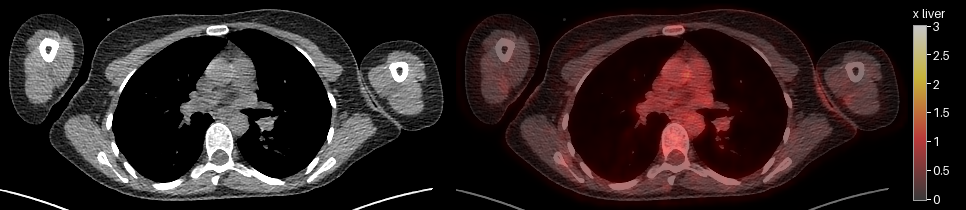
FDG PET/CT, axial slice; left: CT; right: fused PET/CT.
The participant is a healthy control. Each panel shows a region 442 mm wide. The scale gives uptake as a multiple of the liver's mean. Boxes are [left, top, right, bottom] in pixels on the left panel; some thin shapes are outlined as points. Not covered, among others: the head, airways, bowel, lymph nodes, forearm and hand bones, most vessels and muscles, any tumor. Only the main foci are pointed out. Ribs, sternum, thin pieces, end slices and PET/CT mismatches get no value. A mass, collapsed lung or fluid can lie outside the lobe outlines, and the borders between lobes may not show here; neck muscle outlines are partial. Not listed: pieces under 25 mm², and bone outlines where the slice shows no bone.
Thoracic level.
Left lower lobe, [238, 122, 321, 177], mean uptake 0.2 times the liver's. The right lower lobe is at [124, 114, 212, 182], mean uptake 0.2 times the liver's. Left upper lobe, [227, 30, 331, 142], mean uptake 0.2 times the liver's. Right upper lobe [112, 36, 226, 153]: mean uptake 0.2 times the liver's. The aorta is at [206, 57, 229, 84] and [229, 114, 249, 134], mean uptake 0.9 times the liver's. Pulmonary artery [231, 57, 256, 88] and [185, 94, 217, 113] and [265, 121, 273, 129]: mean uptake 0.8 times the liver's. Left deep back muscles, [223, 172, 253, 188], mean uptake 0.3 times the liver's. The right deep back muscles are at [186, 172, 211, 188]. Left humerus [389, 61, 408, 81]: mean uptake 0.2 times the liver's. The right humerus is at [39, 38, 58, 61], mean uptake 0.2 times the liver's. The left scapula is at [308, 157, 335, 181]. Right scapula at [98, 152, 127, 181]. The sternum is at [207, 25, 227, 35]. Vertebrae (parts of two levels) [206, 123, 231, 156] and [192, 161, 250, 177] and [212, 177, 217, 183]: mean uptake 1.0 times the liver's. The right ribs are at [120, 69, 134, 91] and [106, 114, 111, 128] and [112, 143, 117, 154] and [123, 163, 136, 177] and [152, 179, 182, 188]. Left ribs: [295, 46, 313, 65] and [328, 92, 334, 106] and [328, 127, 333, 140] and [306, 157, 318, 173] and [244, 166, 284, 183].